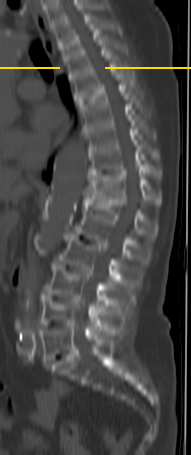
Sagittal CT along the spine; the yellow line, broken over the vertebra, marks the level of the next picture.
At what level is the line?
The slice is at T5.
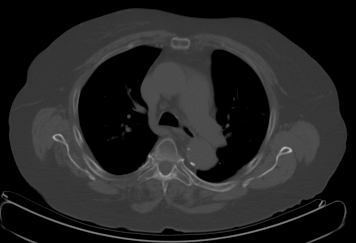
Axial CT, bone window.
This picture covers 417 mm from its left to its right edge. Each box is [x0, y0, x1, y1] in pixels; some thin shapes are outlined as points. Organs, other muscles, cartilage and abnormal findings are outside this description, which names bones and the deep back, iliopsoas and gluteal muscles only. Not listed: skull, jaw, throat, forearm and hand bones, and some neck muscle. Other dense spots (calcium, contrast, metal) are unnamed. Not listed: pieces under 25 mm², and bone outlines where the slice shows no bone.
Anatomy:
- T5 vertebra: [153, 138, 178, 162] and [160, 178, 170, 192]
- Part of T6: outline 155,163 165,176 175,165 191,183 187,185 170,177 151,177 139,181 138,177
- Sternum: [171, 38, 189, 49]
- Left scapula: outline 283,146 289,147 291,149 290,152 281,154 278,157 276,164 269,171 261,176 251,179 243,186 242,184 247,179 253,176 256,177 269,169 275,163 276,156
- Right scapula: [53, 134, 95, 179]
- Left deep back muscles: [169, 181, 194, 200]
- Right deep back muscles: [134, 180, 160, 198]
- Right ribs: [97, 40, 136, 64] and [73, 82, 80, 113] and [74, 127, 82, 147] and outline 84,154 112,176 135,173 148,161 149,155 152,155 153,161 149,167 136,175 107,179 89,167
- Left ribs: [224, 43, 257, 72] and [263, 113, 274, 144] and [245, 155, 261, 173] and outline 180,157 184,165 198,179 215,184 232,182 233,185 223,191 199,186 179,167 177,162